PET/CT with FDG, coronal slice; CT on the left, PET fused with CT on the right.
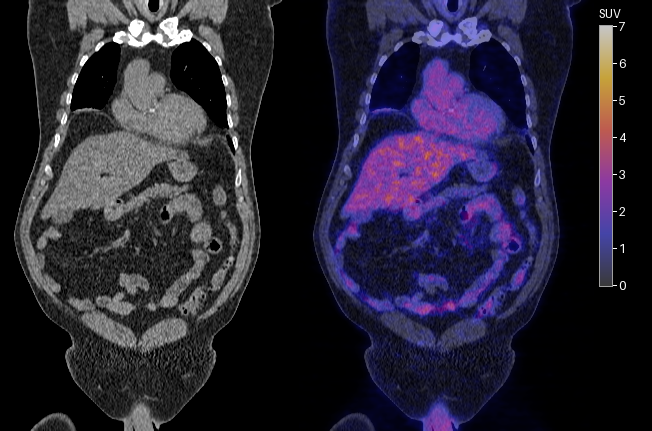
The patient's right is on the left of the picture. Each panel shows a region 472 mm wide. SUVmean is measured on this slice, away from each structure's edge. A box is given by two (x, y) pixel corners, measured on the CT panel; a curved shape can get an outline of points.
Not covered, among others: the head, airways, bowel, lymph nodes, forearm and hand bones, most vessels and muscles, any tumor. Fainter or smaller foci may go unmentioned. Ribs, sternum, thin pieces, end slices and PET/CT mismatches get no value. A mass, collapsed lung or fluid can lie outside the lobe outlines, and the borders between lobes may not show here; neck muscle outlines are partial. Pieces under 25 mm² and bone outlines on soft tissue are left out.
The plane lies in the middle of the trunk.
The gallbladder is at (51, 210)-(72, 222), SUVmean 1.7, below the liver. The liver is at (40, 131)-(184, 220). Right middle lobe: (76, 94)-(108, 108). The left upper lobe is at (171, 39)-(227, 126) and (228, 141)-(233, 149), SUVmean 0.5, well below the liver. Right upper lobe, (70, 43)-(118, 108), SUVmean 0.5, well below the liver. Pancreas, outline (162, 184) (184, 186) (186, 188) (181, 190) (177, 196) (171, 196) (170, 198) (168, 196) (154, 196) (144, 201) (140, 207) (133, 207) (130, 211) (122, 213) (125, 202) (131, 197) (135, 197) (147, 187) (161, 186), SUVmean 1.5, below the liver. Stomach: (168, 157)-(196, 181) and (103, 206)-(121, 220). Left thyroid lobe: (159, 2)-(166, 16). The right thyroid lobe is at (137, 0)-(152, 20). Myocardium outline (170, 92) (182, 92) (193, 97) (205, 112) (203, 130) (190, 140) (168, 140) (150, 115) (151, 112) (161, 114) (166, 125) (177, 135) (191, 133) (200, 125) (199, 112) (188, 100) (175, 98) (165, 106) (159, 104) (159, 97): SUVmean 1.7, below the liver. Right atrium, (111, 90)-(143, 134), SUVmean 2.3, below the liver. The left ventricle is at (151, 99)-(199, 134), SUVmean 2.0, below the liver. The right ventricle is at (143, 114)-(165, 138), SUVmean 2.5, similar to the liver. Aorta, (124, 60)-(149, 108), SUVmean 2.4, similar to the liver. Pulmonary artery, (147, 73)-(163, 93), SUVmean 2.3, below the liver. The left clavicle is at (160, 17)-(177, 38), SUVmean 1.2. Right clavicle (128, 19)-(143, 36): SUVmean 1.6. Sternum: (136, 32)-(165, 46). Right ribs: (113, 32)-(123, 42) and (95, 43)-(102, 50) and (80, 56)-(86, 65) and (71, 73)-(77, 81) and (67, 94)-(70, 102) and (61, 112)-(66, 123) and (54, 133)-(58, 145) and (45, 165)-(50, 170). The left ribs are at (180, 30)-(191, 42) and (203, 43)-(210, 50) and (215, 56)-(221, 65) and (222, 75)-(226, 83) and (227, 94)-(229, 104) and (227, 114)-(231, 126) and (232, 137)-(236, 147) and (235, 169)-(240, 185).